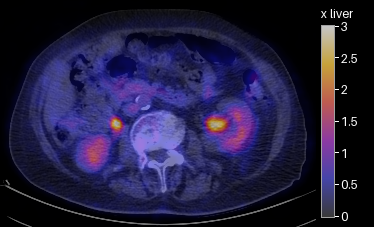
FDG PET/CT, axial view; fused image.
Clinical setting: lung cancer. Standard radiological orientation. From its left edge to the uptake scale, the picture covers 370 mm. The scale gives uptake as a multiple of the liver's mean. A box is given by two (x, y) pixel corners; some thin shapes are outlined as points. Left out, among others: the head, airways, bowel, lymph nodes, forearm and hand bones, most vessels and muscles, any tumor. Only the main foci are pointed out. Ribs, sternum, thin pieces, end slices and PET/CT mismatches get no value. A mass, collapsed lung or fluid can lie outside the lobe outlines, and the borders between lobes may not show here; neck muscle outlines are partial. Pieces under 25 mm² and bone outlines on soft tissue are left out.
Abdomen.
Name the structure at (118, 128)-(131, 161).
Right psoas, mean uptake 0.5 times the liver's.
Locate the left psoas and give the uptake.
At (188, 131)-(200, 158); mean uptake 0.3 times the liver's.
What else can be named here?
Pancreas: (125, 79)-(146, 87)
Left kidney: (201, 98)-(251, 151); mean uptake 1.0 times the liver's
Right kidney: (74, 134)-(109, 171); mean uptake 1.2 times the liver's
Inferior vena cava: (123, 102)-(139, 115)
Right deep back muscles: (112, 171)-(158, 198); mean uptake 0.4 times the liver's
Left deep back muscles: (169, 168)-(210, 199); mean uptake 0.3 times the liver's
Liver: (43, 61)-(75, 130)
Aorta: (136, 94)-(151, 109)
Vertebrae (parts of two levels): (130, 112)-(176, 169) and (149, 131)-(182, 149) and (169, 151)-(180, 158) and outline (172, 156) (177, 159) (181, 157) (184, 162) (175, 162) (165, 167) (163, 174) (166, 189) (162, 191) (158, 171) (148, 165) (151, 161) (162, 163)
On PET there is increased uptake at (208, 119)-(224, 130), in or next to the left kidney (peak uptake 2.9 times the liver's mean).
Further areas of uptake in the abdomen or pelvis: (112, 119)-(120, 128); peak above 3 times the liver's mean, the top of the scale.